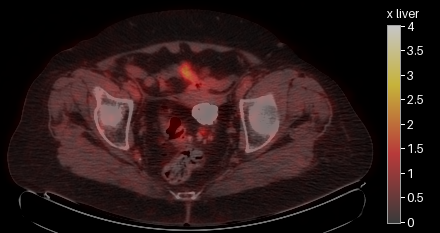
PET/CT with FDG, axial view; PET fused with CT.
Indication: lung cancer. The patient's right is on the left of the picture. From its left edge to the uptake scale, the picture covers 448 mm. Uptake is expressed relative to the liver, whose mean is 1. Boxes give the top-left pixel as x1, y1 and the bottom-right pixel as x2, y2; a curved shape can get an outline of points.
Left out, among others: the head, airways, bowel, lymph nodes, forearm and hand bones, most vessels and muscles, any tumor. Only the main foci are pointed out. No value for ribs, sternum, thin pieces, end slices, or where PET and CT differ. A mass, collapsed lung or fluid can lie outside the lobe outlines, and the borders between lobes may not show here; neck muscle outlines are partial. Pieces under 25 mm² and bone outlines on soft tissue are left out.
Pelvis.
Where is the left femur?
At x1=256 y1=113 x2=269 y2=129.
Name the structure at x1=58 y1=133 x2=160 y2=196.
Right gluteus maximus, mean uptake 0.4 times the liver's.
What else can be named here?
Right external iliac or femoral artery: x1=123 y1=83 x2=130 y2=90
Left external iliac or femoral vein: x1=236 y1=86 x2=245 y2=98
Left gluteus medius: x1=291 y1=92 x2=326 y2=139; mean uptake 0.4 times the liver's
Right ilium and acetabulum: x1=93 y1=87 x2=132 y2=149; mean uptake 0.4 times the liver's
Right external iliac or femoral vein: x1=129 y1=89 x2=139 y2=100
Left iliopsoas: x1=249 y1=72 x2=290 y2=96; mean uptake 0.4 times the liver's
Right gluteus medius: x1=49 y1=89 x2=80 y2=134; mean uptake 0.4 times the liver's
Right iliopsoas: x1=83 y1=73 x2=128 y2=98; mean uptake 0.7 times the liver's
Right gluteus minimus: outline 77,86 81,86 84,90 84,102 96,126 97,134 89,128 76,109 73,92; mean uptake 0.5 times the liver's
Coccyx or lowest sacrum: x1=172 y1=192 x2=198 y2=199
Left gluteus maximus: x1=212 y1=134 x2=315 y2=195; mean uptake 0.3 times the liver's
Left external iliac or femoral artery: x1=244 y1=81 x2=251 y2=89
Left gluteus minimus: x1=280 y1=90 x2=301 y2=133; mean uptake 0.5 times the liver's
Left ilium and acetabulum: x1=240 y1=94 x2=278 y2=152; mean uptake 0.3 times the liver's